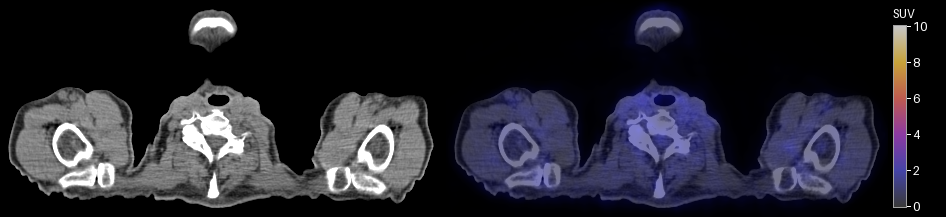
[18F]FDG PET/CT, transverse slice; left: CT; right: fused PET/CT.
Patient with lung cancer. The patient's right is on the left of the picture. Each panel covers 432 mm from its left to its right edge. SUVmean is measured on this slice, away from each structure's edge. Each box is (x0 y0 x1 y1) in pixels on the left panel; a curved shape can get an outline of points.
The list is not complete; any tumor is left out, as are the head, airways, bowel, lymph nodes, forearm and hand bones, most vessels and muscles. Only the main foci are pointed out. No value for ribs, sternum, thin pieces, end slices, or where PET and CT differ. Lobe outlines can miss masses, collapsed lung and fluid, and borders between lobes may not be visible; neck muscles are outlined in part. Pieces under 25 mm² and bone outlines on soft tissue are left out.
Level of the middle cervical spine.
Left deep back muscles (part) (220 157 250 182): SUVmean about 1.0. The right deep back muscles (part) are at (176 151 204 181), SUVmean about 0.9. Left clavicle, (326 168 350 190), SUVmean about 0.7. Right clavicle, (97 164 114 186), SUVmean about 0.8. Left humerus, (354 125 393 175), SUVmean about 0.8. Right humerus (53 123 93 169): SUVmean about 0.8. Left scapula, (351 167 384 193), SUVmean about 0.8. Right scapula, (60 163 97 187), SUVmean about 1.0. The cervical vertebrae (parts of three levels) are at (182 109 227 130) and (183 125 192 131) and outline 228,126 233,135 243,132 247,134 242,140 241,151 228,151 217,159 216,155 228,139 218,133 203,133 202,128 219,132 and (183 128 213 161) and (208 175 218 196), SUVmean about 1.1.